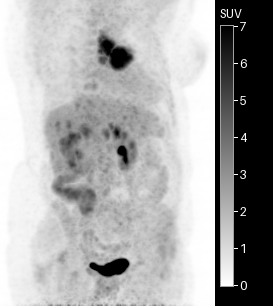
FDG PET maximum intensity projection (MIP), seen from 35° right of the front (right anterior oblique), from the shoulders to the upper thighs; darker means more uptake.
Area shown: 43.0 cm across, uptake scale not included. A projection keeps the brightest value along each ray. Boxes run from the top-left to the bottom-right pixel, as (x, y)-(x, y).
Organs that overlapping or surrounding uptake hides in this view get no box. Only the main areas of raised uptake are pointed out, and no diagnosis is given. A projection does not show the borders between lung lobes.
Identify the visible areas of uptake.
Organs that stand out:
- Liver: (43, 92)-(162, 185); projected value about SUV 2.6
- Left kidney: (106, 118)-(142, 177); peak above SUV 7, the top of the scale
- Right kidney: (52, 124)-(89, 180); peak SUV 5.6 in this picture
- Urinary bladder: (87, 256)-(131, 279); peak above SUV 7, the top of the scale
An area of increased uptake lies in the chest, covering (96, 29)-(134, 72); peak above SUV 7, the top of the scale. A focus of increased uptake lies over the liver, at (82, 128)-(91, 137); peak SUV 5.0 in this picture. A focus of increased uptake lies over the liver, at (104, 131)-(108, 137); peak SUV 4.8 in this picture.
Further areas of uptake project over the abdomen or pelvis at (54, 185)-(96, 201) and (82, 202)-(93, 213); highest among them: peak SUV 4.9 in this picture.